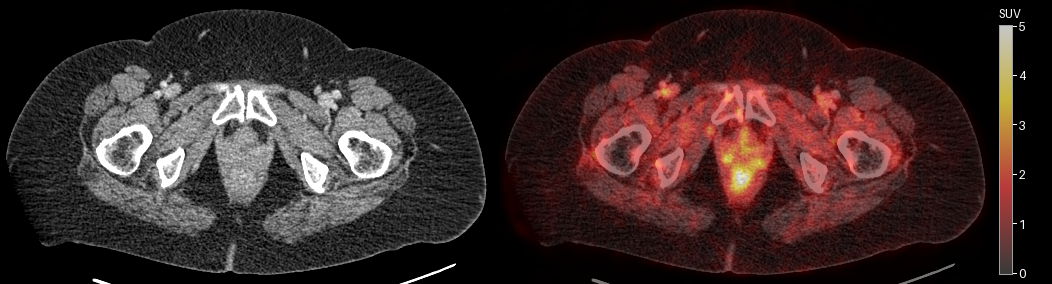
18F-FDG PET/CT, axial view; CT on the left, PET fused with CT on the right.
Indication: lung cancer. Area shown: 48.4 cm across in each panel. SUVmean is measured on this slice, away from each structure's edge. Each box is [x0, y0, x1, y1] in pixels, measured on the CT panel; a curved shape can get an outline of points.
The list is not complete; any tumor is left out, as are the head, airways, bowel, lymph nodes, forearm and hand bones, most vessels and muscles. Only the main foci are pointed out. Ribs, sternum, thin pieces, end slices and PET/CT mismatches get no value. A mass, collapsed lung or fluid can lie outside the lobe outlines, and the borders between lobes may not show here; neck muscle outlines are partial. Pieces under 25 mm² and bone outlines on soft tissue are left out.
Pelvis.
Left gluteus maximus, [268, 180, 396, 240], SUVmean about 0.8. The right gluteus maximus is at [91, 175, 211, 233], SUVmean about 0.8. Left iliopsoas [338, 109, 360, 128]: SUVmean about 1.4. Right iliopsoas, [132, 97, 156, 122], SUVmean about 1.3. Left pubic bone [248, 87, 276, 126]: SUVmean about 1.3. Left ischium, [301, 152, 328, 193], SUVmean about 1.1. Right pubic bone [212, 84, 243, 125]: SUVmean about 1.6. Right ischium [157, 149, 183, 186]: SUVmean about 1.1. Left femur, [338, 130, 391, 178], SUVmean about 0.8. Right femur [97, 124, 152, 175]: SUVmean about 0.7.